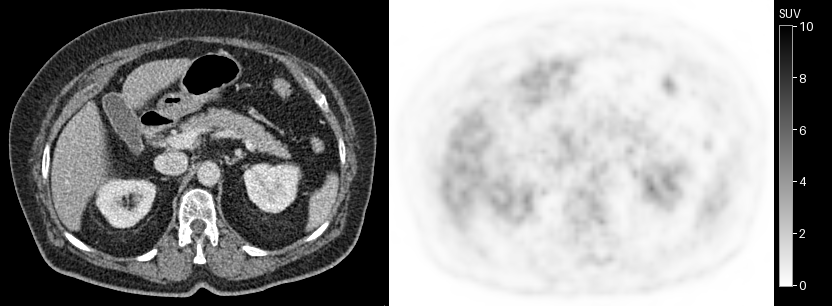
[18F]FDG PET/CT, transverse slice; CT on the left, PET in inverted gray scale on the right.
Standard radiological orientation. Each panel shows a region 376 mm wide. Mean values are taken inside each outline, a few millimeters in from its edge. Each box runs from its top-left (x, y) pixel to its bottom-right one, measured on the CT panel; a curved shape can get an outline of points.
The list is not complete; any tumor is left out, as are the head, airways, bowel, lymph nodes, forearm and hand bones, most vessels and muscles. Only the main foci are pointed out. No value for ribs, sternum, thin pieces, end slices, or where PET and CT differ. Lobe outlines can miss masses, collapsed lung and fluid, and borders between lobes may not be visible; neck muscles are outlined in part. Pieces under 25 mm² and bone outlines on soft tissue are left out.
Abdominal level.
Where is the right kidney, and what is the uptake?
At (96, 179) to (155, 228); SUVmean 2.3.
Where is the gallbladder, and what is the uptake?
At (102, 93) to (141, 148); SUVmean 0.9.
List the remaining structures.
Spleen: (307, 175) to (338, 229); SUVmean 1.8
Left kidney: (244, 164) to (300, 212); SUVmean 2.5
Left deep back muscles: (207, 239) to (266, 275); SUVmean 0.9
Right ribs: (42, 144) to (49, 174) and (65, 232) to (87, 249) and (136, 250) to (155, 260)
Inferior vena cava: (154, 152) to (187, 174); SUVmean 1.9
Pancreas: outline (208, 109) (229, 110) (263, 125) (265, 132) (286, 147) (289, 157) (259, 151) (249, 138) (230, 137) (216, 126) (180, 131) (182, 122) (206, 113); SUVmean 1.4
Left adrenal gland: (227, 155) to (243, 164)
Stomach: (156, 52) to (241, 120); SUVmean 0.6
Right deep back muscles: (134, 244) to (192, 278); SUVmean 0.7
Liver: (51, 101) to (106, 229) and (120, 58) to (190, 108); SUVmean 2.5
Left ribs: (317, 95) to (326, 106) and (339, 138) to (344, 160) and (308, 222) to (327, 240) and (244, 247) to (267, 255)
Vertebrae (parts of two levels): (178, 189) to (217, 245) and (194, 244) to (205, 263); SUVmean 2.0
Portal and splenic vein: (165, 129) to (209, 148) and (244, 139) to (255, 151); SUVmean 1.9
Aorta: (197, 161) to (219, 184); SUVmean 2.0
On PET there is increased uptake at (260, 185) to (264, 191), in or next to the left kidney (peak SUV 4.9 in this picture).